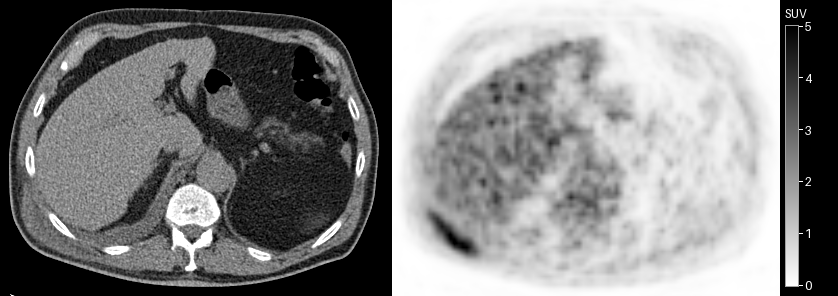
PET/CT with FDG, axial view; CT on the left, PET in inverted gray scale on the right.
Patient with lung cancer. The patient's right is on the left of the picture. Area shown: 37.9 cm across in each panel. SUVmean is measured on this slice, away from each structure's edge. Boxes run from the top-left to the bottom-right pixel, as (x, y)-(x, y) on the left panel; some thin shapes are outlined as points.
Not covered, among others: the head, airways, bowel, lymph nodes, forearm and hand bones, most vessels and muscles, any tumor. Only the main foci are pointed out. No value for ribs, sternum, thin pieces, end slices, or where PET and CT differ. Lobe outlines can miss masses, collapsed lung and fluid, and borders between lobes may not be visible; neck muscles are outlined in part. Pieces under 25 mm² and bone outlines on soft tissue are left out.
The slice passes through the abdomen.
Left adrenal gland at (240, 156)-(247, 168). Right adrenal gland: (152, 160)-(159, 166). Liver (35, 36)-(215, 229): SUVmean 2.5. Pancreas, (257, 116)-(321, 149), SUVmean 0.7. The stomach is at (202, 67)-(250, 128), SUVmean 1.3. Aorta (196, 156)-(231, 191): SUVmean 2.0. The inferior vena cava is at (163, 140)-(181, 151). Portal and splenic vein at (163, 103)-(175, 112) and (260, 143)-(270, 151). Left deep back muscles, (199, 243)-(261, 272), SUVmean 0.9. Right deep back muscles (126, 240)-(184, 268): SUVmean 1.0. Vertebrae (parts of two levels): (166, 184)-(219, 249) and (202, 229)-(211, 240) and (177, 238)-(207, 269). The right ribs are at (34, 93)-(44, 115) and (26, 147)-(33, 172) and (49, 213)-(73, 237) and (105, 247)-(128, 254). Left ribs at (348, 96)-(358, 117) and (357, 150)-(364, 174) and (313, 221)-(341, 246) and (249, 249)-(271, 259).
Further areas of uptake in the abdomen or pelvis: (45, 221)-(78, 251); peak above SUV 5, the top of the scale.